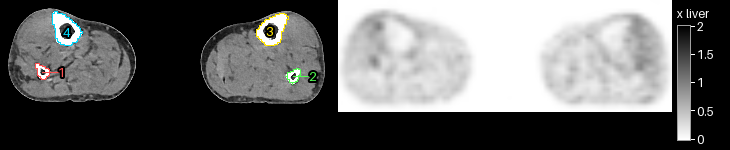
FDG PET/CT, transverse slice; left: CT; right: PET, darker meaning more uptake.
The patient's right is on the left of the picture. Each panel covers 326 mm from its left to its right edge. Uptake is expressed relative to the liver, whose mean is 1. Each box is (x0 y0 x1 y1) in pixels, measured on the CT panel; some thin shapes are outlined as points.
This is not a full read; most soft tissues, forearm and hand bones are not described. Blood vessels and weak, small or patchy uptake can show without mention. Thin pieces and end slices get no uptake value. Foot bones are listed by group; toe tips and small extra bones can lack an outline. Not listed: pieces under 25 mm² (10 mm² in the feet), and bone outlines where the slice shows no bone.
Lower legs.
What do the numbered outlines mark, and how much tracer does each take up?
1: right fibula
2: left fibula
3: left tibia, mean uptake 0.2 times the liver's
4: right tibia, mean uptake 0.2 times the liver's